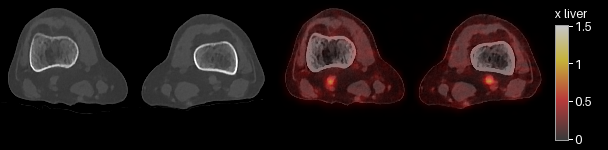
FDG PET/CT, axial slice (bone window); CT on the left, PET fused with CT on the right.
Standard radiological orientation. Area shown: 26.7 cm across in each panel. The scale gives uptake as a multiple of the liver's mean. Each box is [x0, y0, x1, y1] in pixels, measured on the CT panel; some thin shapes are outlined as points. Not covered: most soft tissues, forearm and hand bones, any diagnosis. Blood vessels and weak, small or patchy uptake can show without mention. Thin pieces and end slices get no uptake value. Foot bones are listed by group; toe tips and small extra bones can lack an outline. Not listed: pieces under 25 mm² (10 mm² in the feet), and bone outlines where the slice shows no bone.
The slice passes through the thighs.
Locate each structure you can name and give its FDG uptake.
The left femur is at [193, 40, 238, 74], mean uptake 0.1 times the liver's. Right femur, [29, 32, 78, 71], mean uptake 0.1 times the liver's.